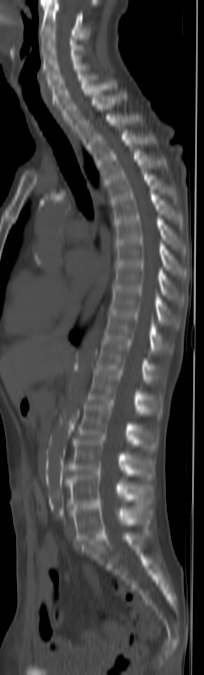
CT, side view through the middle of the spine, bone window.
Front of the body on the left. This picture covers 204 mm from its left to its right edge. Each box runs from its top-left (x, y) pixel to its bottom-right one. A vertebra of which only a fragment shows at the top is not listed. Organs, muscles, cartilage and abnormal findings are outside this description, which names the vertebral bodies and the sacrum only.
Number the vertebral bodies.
Vertebral bodies, top to bottom:
- C2: (40, 0) to (58, 34) (cut by the top edge)
- C3: (41, 35) to (55, 49)
- C4: (43, 54) to (56, 64)
- C5: (47, 70) to (59, 80)
- C6: (53, 84) to (66, 94)
- C7: (59, 99) to (73, 110)
- T1: (68, 113) to (83, 126)
- T2: (80, 125) to (97, 144)
- T3: (91, 144) to (109, 161)
- T4: (101, 159) to (121, 180)
- T5: (109, 179) to (130, 199)
- T6: (113, 200) to (136, 219)
- T7: (116, 220) to (141, 239)
- T8: (117, 245) to (143, 264)
- T9: (116, 268) to (143, 289)
- T10: (110, 290) to (140, 314)
- T11: (106, 320) to (135, 339)
- T12: (96, 344) to (126, 370)
- L1: (89, 375) to (117, 401)
- L2: (80, 409) to (109, 434)
- L3: (73, 440) to (102, 469)
- L4: (69, 475) to (100, 504)
- L5: (73, 505) to (103, 539)
- Sacrum and coccyx: (81, 530) to (178, 664)